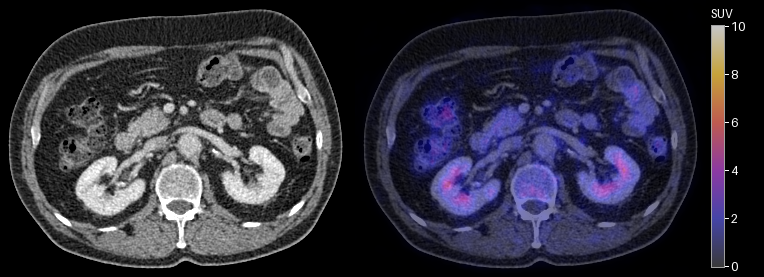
[18F]FDG PET/CT, transverse slice; CT on the left, PET fused with CT on the right.
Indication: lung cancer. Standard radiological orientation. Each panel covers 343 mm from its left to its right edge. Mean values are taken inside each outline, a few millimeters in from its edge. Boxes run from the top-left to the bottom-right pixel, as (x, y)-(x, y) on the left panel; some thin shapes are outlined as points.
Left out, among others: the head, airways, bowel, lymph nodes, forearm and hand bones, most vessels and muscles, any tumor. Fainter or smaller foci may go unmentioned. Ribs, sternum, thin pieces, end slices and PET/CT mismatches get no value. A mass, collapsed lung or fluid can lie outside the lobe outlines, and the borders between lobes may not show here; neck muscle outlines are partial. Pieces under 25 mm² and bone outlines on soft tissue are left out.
Abdominal level.
The left kidney is at (221, 146)-(284, 204), SUVmean 2.6. The right kidney is at (75, 157)-(144, 214), SUVmean 2.4. Pancreas (129, 108)-(168, 136): SUVmean 1.9. The aorta is at (177, 134)-(200, 156), SUVmean 1.4. Inferior vena cava: (145, 137)-(165, 150). Left deep back muscles (186, 217)-(264, 253): SUVmean 0.8. Right deep back muscles, (98, 223)-(174, 254), SUVmean 0.7. Left psoas: (206, 181)-(211, 199). Right psoas at (149, 195)-(154, 205). The vertebra is at (155, 164)-(202, 247), SUVmean 2.1. The right ribs are at (32, 132)-(39, 143) and (55, 214)-(70, 225) and (100, 228)-(114, 230). The left ribs are at (300, 91)-(310, 100) and (317, 131)-(321, 147) and (289, 200)-(304, 214) and (244, 223)-(261, 226).
Increased uptake in or close to the left kidney lies at (264, 161)-(271, 173); peak SUV 4.8 in this picture. On PET there is increased uptake at (89, 181)-(95, 187), in or next to the right kidney (peak SUV 4.7 in this picture).